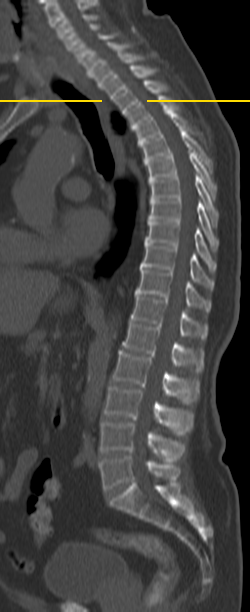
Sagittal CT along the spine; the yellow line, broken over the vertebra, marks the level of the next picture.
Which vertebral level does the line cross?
The line runs through the body of T2.
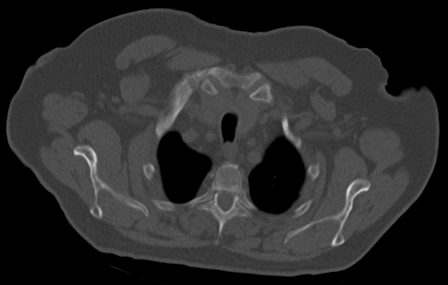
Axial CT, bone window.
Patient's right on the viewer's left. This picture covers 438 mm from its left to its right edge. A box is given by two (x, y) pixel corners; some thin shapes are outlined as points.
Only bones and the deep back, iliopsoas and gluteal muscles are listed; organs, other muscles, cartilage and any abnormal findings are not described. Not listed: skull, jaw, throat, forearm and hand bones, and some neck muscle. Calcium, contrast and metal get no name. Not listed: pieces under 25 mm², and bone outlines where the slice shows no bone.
Labeled structures:
T2: (212, 165)-(240, 192)
Part of T3: outline (215, 194) (217, 205) (224, 213) (231, 209) (236, 196) (239, 204) (251, 216) (232, 216) (223, 223) (220, 232) (217, 217) (210, 210) (197, 209) (198, 205) (210, 202)
Left rib 1: (281, 117)-(300, 147)
Left rib 2: (308, 165)-(317, 179)
Left rib 3: (294, 200)-(311, 216) and (242, 193)-(253, 208)
Right rib 1: outline (186, 77) (190, 77) (190, 95) (170, 127) (158, 138) (155, 129) (172, 112) (175, 88)
Right rib 2: (143, 165)-(154, 179)
Right rib 3: (154, 200)-(174, 210) and (186, 191)-(210, 205)
Sternum: (206, 67)-(263, 88)
Left clavicle: (250, 82)-(274, 102)
Right clavicle: (199, 78)-(216, 93)
Left scapula: outline (355, 178) (366, 179) (370, 185) (354, 198) (342, 228) (344, 240) (340, 244) (331, 245) (338, 229) (333, 219) (316, 222) (289, 237) (306, 224) (337, 212) (344, 204) (346, 188)
Right scapula: outline (78, 145) (89, 145) (94, 149) (98, 174) (114, 191) (119, 193) (119, 190) (143, 205) (148, 210) (147, 217) (132, 206) (128, 208) (106, 190) (100, 191) (97, 199) (102, 215) (98, 217) (91, 212) (94, 190) (87, 162) (73, 152)
Left paraspinal muscles: (226, 217)-(256, 241)
Right paraspinal muscles: (181, 211)-(217, 238)